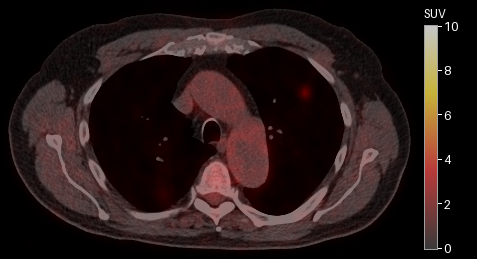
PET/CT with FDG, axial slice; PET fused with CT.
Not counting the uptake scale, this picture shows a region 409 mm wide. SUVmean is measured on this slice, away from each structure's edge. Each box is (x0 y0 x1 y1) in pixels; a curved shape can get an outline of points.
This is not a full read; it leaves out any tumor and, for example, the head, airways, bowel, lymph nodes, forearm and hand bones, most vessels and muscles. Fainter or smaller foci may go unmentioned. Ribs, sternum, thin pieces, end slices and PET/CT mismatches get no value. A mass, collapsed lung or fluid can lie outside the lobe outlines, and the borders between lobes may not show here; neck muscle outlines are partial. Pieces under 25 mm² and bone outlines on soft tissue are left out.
Chest.
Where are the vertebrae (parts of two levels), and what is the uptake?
At (199 162 230 196) and outline 198,199 214,209 222,208 229,203 233,203 234,207 215,222 205,211 195,207 195,202 and (220 202 228 207); mean SUV 2.0.
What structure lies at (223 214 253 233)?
Left paraspinal muscles, mean SUV 0.9.
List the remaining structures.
Left scapula: outline 367,149 374,149 377,154 363,165 359,180 345,197 345,201 341,201 314,220 318,211 335,204 357,180 362,155
Sternum: (198 33 237 54)
Aorta: (194 72 268 187); mean SUV 1.5
Upper lobe of the left lung: (229 49 342 187); mean SUV 0.3
Right scapula: outline 47,135 58,135 61,138 60,155 68,176 96,201 108,218 101,218 95,203 68,180 57,151 46,140
Lower lobe of the left lung: (244 176 313 215); mean SUV 0.4
Right paraspinal muscles: (177 211 211 230); mean SUV 0.9
Left ribs: (309 60 332 83) and (341 103 350 126) and (334 147 345 170) and outline 322,188 325,191 319,201 301,218 272,224 256,224 234,197 236,193 244,205 257,212 283,216 299,208
Upper lobe of the right lung: (89 55 214 210); mean SUV 0.3
Right ribs: (150 45 169 56) and (84 81 100 104) and (80 122 88 145) and (90 161 106 189) and (132 191 194 218)